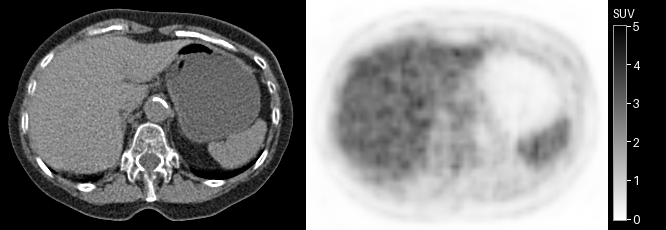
[18F]FDG PET/CT, axial view; CT on the left, PET in inverted gray scale on the right.
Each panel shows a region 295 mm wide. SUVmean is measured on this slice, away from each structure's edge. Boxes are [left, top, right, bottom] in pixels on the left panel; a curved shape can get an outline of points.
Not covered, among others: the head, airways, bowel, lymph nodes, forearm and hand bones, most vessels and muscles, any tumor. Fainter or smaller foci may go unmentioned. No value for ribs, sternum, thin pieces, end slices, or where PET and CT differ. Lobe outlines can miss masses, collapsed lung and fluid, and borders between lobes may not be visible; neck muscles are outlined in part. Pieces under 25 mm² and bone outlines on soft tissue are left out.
Abdominal level.
Anatomy and uptake:
Right adrenal gland: [122, 113, 128, 131]
Liver: [29, 36, 190, 174]; SUVmean 2.8
Left lower lobe: [195, 170, 239, 178]
Spleen: [208, 119, 265, 169]; SUVmean 2.5
Stomach: [166, 44, 259, 143]; SUVmean 0.5
Aorta: [143, 98, 170, 121]; SUVmean 2.2
Inferior vena cava: [120, 101, 136, 111]
Left deep back muscles: [159, 179, 210, 201]; SUVmean 0.9
Right deep back muscles: [92, 179, 142, 201]; SUVmean 0.9
Vertebrae (parts of two levels): [128, 124, 171, 181] and [142, 175, 156, 201]; SUVmean 1.8
Right ribs: [42, 55, 51, 66] and [28, 82, 34, 92] and [22, 115, 27, 132] and [121, 153, 128, 168] and [38, 159, 51, 177] and [79, 184, 94, 191]
Left ribs: [254, 58, 265, 67] and [268, 82, 275, 92] and [272, 108, 278, 124] and [254, 152, 267, 169] and [172, 153, 178, 165] and [205, 181, 222, 186]